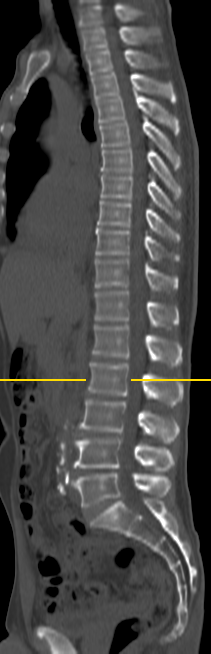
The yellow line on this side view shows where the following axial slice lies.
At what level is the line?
The line crosses the L2 vertebral body.
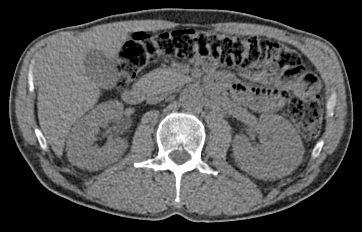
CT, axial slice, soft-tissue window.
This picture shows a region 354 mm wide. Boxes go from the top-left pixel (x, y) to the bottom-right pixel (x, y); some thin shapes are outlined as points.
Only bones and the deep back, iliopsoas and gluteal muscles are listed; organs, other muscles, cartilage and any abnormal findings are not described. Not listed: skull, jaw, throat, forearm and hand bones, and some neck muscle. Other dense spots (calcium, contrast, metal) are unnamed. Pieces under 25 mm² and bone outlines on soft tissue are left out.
| Structure | Location |
|---|---|
| L2 vertebra | outline (170, 114) (188, 114) (200, 121) (205, 131) (200, 160) (215, 172) (207, 173) (197, 167) (182, 171) (178, 181) (178, 200) (175, 200) (174, 171) (135, 165) (158, 156) (156, 134) (159, 123) |
| left 11th rib | (313, 141) to (323, 154) |
| right 11th rib | (35, 129) to (44, 147) |
| left deep back muscles | (182, 174) to (257, 211) |
| right deep back muscles | (92, 171) to (172, 210) |
| left psoas | (207, 114) to (229, 159) |
| right psoas | (132, 117) to (152, 156) |